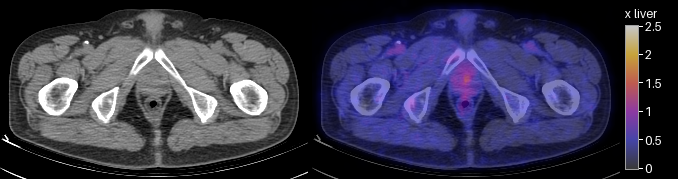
PET/CT with FDG, transverse slice; CT on the left, PET fused with CT on the right.
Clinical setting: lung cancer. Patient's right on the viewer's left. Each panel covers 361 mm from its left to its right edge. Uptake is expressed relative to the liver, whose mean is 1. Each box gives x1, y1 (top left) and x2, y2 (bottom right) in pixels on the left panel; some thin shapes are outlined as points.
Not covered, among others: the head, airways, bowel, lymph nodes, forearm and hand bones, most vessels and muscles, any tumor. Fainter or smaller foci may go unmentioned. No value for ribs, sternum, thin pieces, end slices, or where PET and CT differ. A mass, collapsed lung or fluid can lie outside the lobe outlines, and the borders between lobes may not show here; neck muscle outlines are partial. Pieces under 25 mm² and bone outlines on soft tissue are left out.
Pelvis.
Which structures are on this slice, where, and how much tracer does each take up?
Left gluteus maximus, x1=170 y1=120 x2=272 y2=150, mean uptake 0.3 times the liver's. The right gluteus maximus is at x1=36 y1=118 x2=140 y2=150, mean uptake 0.4 times the liver's. The left iliopsoas is at x1=229 y1=62 x2=245 y2=78. Right iliopsoas x1=58 y1=59 x2=77 y2=76: mean uptake 0.5 times the liver's. The left ischium and pubic bone are at outline 158,49 164,53 188,87 216,101 212,114 204,122 196,112 189,93 155,58, mean uptake 0.5 times the liver's. Right ischium x1=92 y1=88 x2=117 y2=122: mean uptake 0.6 times the liver's. Right pubic bone at x1=130 y1=48 x2=152 y2=74. Left femur x1=230 y1=79 x2=267 y2=115: mean uptake 0.3 times the liver's. Right femur, x1=38 y1=77 x2=77 y2=115, mean uptake 0.4 times the liver's.